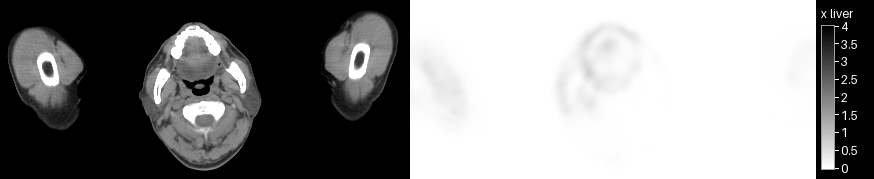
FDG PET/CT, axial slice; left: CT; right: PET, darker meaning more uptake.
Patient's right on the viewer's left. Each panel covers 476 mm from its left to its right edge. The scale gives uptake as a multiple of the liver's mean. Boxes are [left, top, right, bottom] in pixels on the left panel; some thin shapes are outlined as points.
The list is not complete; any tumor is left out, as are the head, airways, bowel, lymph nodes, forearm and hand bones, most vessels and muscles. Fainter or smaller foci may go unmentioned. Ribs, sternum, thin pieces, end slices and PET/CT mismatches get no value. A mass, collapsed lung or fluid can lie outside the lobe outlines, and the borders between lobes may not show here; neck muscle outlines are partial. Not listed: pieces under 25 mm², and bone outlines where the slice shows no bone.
Level of the upper cervical spine.
| Structure | Location | Uptake |
|---|---|---|
| left humerus | [349, 41, 369, 77] | mean uptake 0.0 times the liver's |
| right humerus | [37, 51, 58, 84] | mean uptake 0.1 times the liver's |
| cervical vertebrae (parts of two levels) | [216, 102, 223, 116] and [190, 102, 218, 120] and [183, 106, 191, 119] | - |